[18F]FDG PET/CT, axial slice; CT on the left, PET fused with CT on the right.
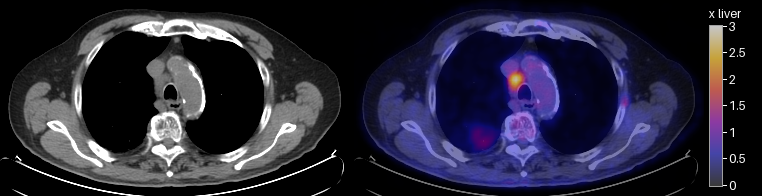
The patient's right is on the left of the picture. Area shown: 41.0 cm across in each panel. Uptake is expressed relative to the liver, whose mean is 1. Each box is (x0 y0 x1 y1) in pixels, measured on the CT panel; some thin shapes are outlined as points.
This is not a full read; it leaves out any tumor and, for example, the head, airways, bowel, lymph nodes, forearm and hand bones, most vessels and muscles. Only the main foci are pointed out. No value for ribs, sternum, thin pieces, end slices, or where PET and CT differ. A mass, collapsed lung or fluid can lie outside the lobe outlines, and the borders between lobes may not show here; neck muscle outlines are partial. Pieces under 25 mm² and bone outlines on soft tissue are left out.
Thoracic level.
| Structure | Location | Uptake |
|---|---|---|
| left lower lobe | (187 124 241 153) | mean uptake 0.2 times the liver's |
| left upper lobe | (183 36 263 142) | mean uptake 0.2 times the liver's |
| right upper lobe | (82 32 168 151) | mean uptake 0.2 times the liver's |
| aorta | (168 58 200 116) | mean uptake 0.8 times the liver's |
| left deep back muscles | (174 156 198 172) | mean uptake 0.3 times the liver's |
| right deep back muscles | (138 156 164 172) | mean uptake 0.4 times the liver's |
| left scapula | outline 285,123 293,124 295,126 294,129 280,134 274,144 261,155 246,161 238,169 235,167 241,161 257,155 268,148 | - |
| right scapula | outline 54,120 65,126 79,151 90,158 98,160 102,165 80,155 64,133 51,128 48,123 | - |
| sternum | (156 20 205 38) | - |
| vertebrae (parts of two levels) | (151 113 181 141) and (151 146 184 164) and (167 171 171 176) | mean uptake 0.8 times the liver's |
| right ribs | (86 42 102 64) and (75 87 81 114) and (140 139 152 153) and (89 141 113 161) | - |
| left ribs | (223 33 242 46) and (258 62 268 85) and (260 106 269 130) and (220 148 245 161) | - |
Focal uptake in the chest, near the midline, next to the right upper lobe and the aorta, at (154 71 170 90): peak uptake 2.8 times the liver's mean.